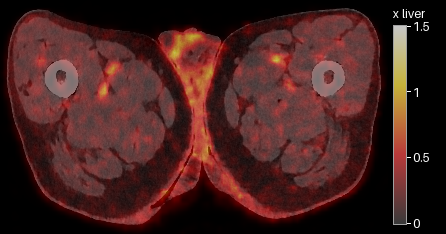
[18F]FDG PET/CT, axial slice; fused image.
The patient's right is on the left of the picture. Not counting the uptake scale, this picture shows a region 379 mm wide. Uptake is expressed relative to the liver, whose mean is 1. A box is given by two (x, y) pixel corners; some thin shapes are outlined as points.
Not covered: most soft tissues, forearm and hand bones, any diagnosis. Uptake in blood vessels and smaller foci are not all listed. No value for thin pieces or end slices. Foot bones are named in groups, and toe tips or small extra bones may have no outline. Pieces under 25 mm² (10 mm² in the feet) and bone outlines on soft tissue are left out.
Thigh level.
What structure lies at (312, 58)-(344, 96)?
Left femur, mean uptake 0.1 times the liver's.
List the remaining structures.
Right femur: (44, 58)-(79, 97); mean uptake 0.1 times the liver's